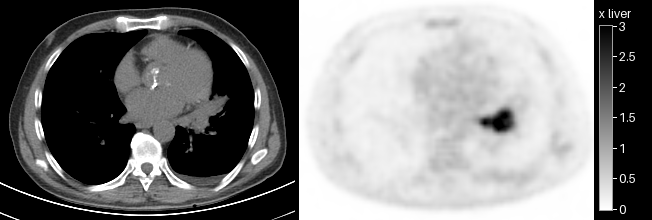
[18F]FDG PET/CT, axial view; CT on the left, PET in inverted gray scale on the right.
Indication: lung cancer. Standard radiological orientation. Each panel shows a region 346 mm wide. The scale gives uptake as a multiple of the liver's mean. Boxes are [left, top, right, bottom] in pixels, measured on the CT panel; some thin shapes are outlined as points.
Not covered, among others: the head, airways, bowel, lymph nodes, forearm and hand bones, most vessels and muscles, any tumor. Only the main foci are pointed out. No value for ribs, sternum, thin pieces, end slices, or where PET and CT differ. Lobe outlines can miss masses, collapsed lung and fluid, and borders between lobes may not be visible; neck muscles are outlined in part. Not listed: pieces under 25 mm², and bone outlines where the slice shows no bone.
Chest.
Left lower lobe, [168, 106, 253, 182], mean uptake 0.3 times the liver's. Right lower lobe, [41, 91, 134, 183], mean uptake 0.2 times the liver's. Right middle lobe [44, 31, 145, 101]: mean uptake 0.2 times the liver's. The left upper lobe is at [181, 31, 253, 108], mean uptake 0.2 times the liver's. Myocardium, outline 190,50 205,54 212,67 208,94 196,104 187,104 185,99 201,85 203,70 199,62 195,59 187,60 173,73 163,70 163,66 175,56, mean uptake 0.6 times the liver's. The left atrium is at [127, 88, 182, 120], mean uptake 0.7 times the liver's. The right atrium is at [112, 56, 139, 94], mean uptake 0.7 times the liver's. Left ventricle, [159, 60, 202, 100], mean uptake 0.7 times the liver's. The right ventricle is at [141, 36, 184, 65], mean uptake 0.6 times the liver's. Aorta, [154, 120, 175, 141], mean uptake 0.7 times the liver's. Left deep back muscles [150, 180, 186, 200]: mean uptake 0.4 times the liver's. The right deep back muscles are at [114, 181, 142, 198], mean uptake 0.3 times the liver's. Left scapula: [251, 149, 266, 164]. Right scapula: [36, 160, 47, 170]. Sternum: [125, 17, 161, 29]. Vertebrae (parts of two levels) at outline 137,134 151,137 160,147 159,153 156,145 149,139 143,139 136,145 135,154 144,160 139,165 144,176 133,173 135,156 131,142 and [147, 158, 160, 175] and [140, 178, 151, 189]. Right ribs at [45, 51, 59, 69] and [35, 91, 40, 107] and [35, 121, 43, 140] and [47, 155, 63, 178] and outline 130,160 133,166 132,169 121,184 101,190 93,189 92,187 110,182 120,175. Left ribs at [233, 46, 248, 66] and [255, 91, 259, 109] and [248, 128, 257, 147] and outline 164,160 172,174 185,183 186,187 173,184 168,179 161,168 161,164 and [214, 164, 241, 190].
A focus of increased uptake lies in the chest, left of the midline, at [179, 108, 215, 132]; peak above 3 times the liver's mean, the top of the scale.